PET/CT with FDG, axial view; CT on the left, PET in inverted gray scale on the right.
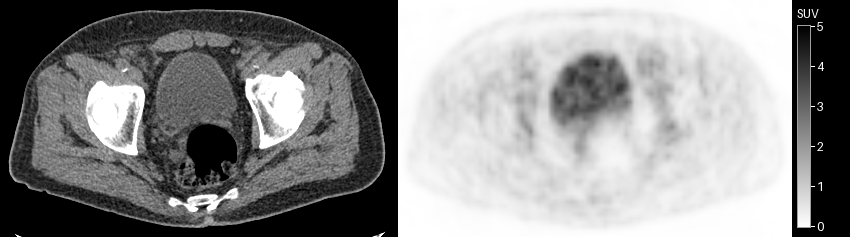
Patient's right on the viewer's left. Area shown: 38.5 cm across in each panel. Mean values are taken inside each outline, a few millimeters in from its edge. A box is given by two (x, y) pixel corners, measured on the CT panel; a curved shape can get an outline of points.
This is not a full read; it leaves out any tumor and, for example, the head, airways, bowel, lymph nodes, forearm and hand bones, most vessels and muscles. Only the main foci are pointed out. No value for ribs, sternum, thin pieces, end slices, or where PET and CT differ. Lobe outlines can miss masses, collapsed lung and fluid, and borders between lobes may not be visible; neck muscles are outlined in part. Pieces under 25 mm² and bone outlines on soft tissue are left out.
Pelvis.
Bladder, (155, 52)-(236, 126), SUV up to 4.3 here. The left external iliac or femoral artery is at (254, 52)-(268, 66). Right external iliac or femoral artery: (117, 59)-(128, 71). Left external iliac or femoral vein: (241, 64)-(254, 78). Right external iliac or femoral vein: (127, 67)-(142, 81). The left gluteus maximus is at outline (354, 129) (356, 154) (350, 168) (339, 174) (291, 183) (259, 200) (246, 201) (241, 197) (247, 182) (278, 162) (330, 146), mean SUV 0.5. Right gluteus maximus, outline (41, 141) (67, 158) (106, 164) (133, 176) (162, 196) (168, 209) (154, 211) (46, 174) (38, 168) (35, 160), mean SUV 0.6. Left gluteus medius (311, 69)-(353, 145): mean SUV 0.6. The right gluteus medius is at (38, 82)-(77, 154), mean SUV 0.6. Left gluteus minimus, (298, 69)-(325, 137), mean SUV 0.6. The right gluteus minimus is at outline (69, 95) (73, 95) (80, 117) (100, 145) (94, 145) (81, 137) (67, 120) (64, 109), mean SUV 0.7. The left iliopsoas muscle is at (261, 47)-(314, 74), mean SUV 0.7. Right iliopsoas muscle, (77, 59)-(130, 84), mean SUV 0.8. Left iliac bone and acetabulum (244, 72)-(303, 148): mean SUV 1.2. Right iliac bone and acetabulum (89, 81)-(143, 154): mean SUV 1.1. Sacrum, outline (232, 189) (236, 189) (236, 197) (224, 197) (210, 211) (207, 211) (208, 203) (197, 205) (196, 211) (191, 211) (182, 203) (169, 203) (171, 198) (186, 202) (191, 196) (198, 195) (216, 195) (220, 198), mean SUV 0.9. The left femur is at (272, 86)-(305, 117). Right femur at (88, 99)-(117, 126).